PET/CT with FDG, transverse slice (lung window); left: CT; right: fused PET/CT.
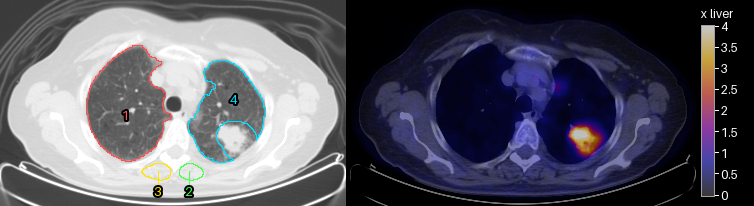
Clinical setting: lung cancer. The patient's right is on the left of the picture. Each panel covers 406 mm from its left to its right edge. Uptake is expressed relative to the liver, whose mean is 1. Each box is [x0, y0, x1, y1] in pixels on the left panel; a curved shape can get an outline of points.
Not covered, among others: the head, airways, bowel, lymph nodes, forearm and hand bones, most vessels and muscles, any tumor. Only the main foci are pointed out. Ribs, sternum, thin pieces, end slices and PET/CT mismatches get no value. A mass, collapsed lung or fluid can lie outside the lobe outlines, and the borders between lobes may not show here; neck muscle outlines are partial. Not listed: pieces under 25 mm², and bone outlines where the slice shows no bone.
The slice passes through the chest.
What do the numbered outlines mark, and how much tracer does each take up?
1: right upper lobe, mean uptake 0.3 times the liver's
2: left deep back muscles, mean uptake 0.4 times the liver's
3: right deep back muscles, mean uptake 0.3 times the liver's
4: left upper lobe, mean uptake 0.3 times the liver's
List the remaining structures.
Left scapula: outline 292,118 298,118 299,121 288,127 285,140 274,153 278,164 273,166 263,163 245,175 248,167 265,158 281,143 285,136 286,123
Right scapula: outline 52,112 58,113 62,117 67,138 86,155 99,161 102,165 102,171 91,161 75,161 77,151 66,139 62,124 57,119 51,118
Sternum: [159, 45, 200, 65]
Vertebrae (parts of two levels): [163, 121, 188, 149] and [161, 153, 168, 158] and [160, 155, 189, 170]; mean uptake 0.8 times the liver's
Right ribs: [113, 37, 138, 55] and [80, 76, 89, 102] and [82, 124, 97, 151] and [126, 143, 163, 167]
Left ribs: [226, 55, 252, 79] and [266, 97, 272, 115] and [258, 126, 269, 149]
Focal uptake in the left lung field, in or next to the left upper lobe, at [218, 124, 253, 157]: peak above 4 times the liver's mean, the top of the scale.